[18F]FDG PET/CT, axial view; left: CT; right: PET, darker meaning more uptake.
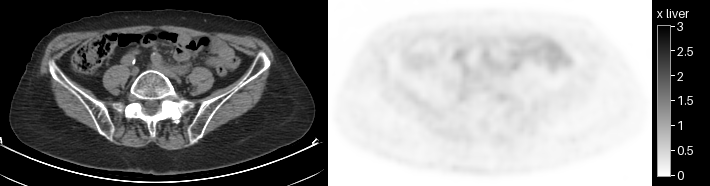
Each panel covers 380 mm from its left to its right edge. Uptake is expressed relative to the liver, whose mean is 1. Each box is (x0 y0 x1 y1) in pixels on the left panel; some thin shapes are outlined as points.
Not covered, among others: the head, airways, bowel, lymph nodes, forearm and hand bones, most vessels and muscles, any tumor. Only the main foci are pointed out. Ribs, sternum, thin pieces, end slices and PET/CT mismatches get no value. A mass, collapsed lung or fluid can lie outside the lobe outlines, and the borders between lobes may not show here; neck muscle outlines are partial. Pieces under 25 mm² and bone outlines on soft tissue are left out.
Pelvis.
[{"structure": "left iliac artery", "location": "(151 52 162 62) and (173 67 186 72)"}, {"structure": "right iliac artery", "location": "(123 54 134 65)"}, {"structure": "left iliac vein", "location": "(151 61 176 76)"}, {"structure": "right common iliac vein", "location": "(131 66 138 75)"}, {"structure": "left deep back muscles", "location": "(159 123 185 148)", "uptake": "mean uptake 0.3 times the liver's"}, {"structure": "right deep back muscles", "location": "(116 119 147 146)", "uptake": "mean uptake 0.3 times the liver's"}, {"structure": "left gluteus medius", "location": "outline 261,75 264,76 264,84 257,100 237,117 210,130 209,124 217,112", "uptake": "mean uptake 0.2 times the liver's"}, {"structure": "right gluteus medius", "location": "outline 52,82 60,85 82,105 91,118 91,127 65,111 52,92", "uptake": "mean uptake 0.3 times the liver's"}, {"structure": "left psoas", "location": "(187 68 211 92)", "uptake": "mean uptake 0.2 times the liver's"}, {"structure": "left iliacus", "location": "(207 82 235 98)"}, {"structure": "right psoas", "location": "(103 65 128 92)", "uptake": "mean uptake 0.3 times the liver's"}, {"structure": "left ilium", "location": "outline 261,52 269,62 267,68 225,100 211,116 202,135 191,143 188,128 202,104 229,92 242,81", "uptake": "mean uptake 0.3 times the liver's"}, {"structure": "right ilium", "location": "outline 51,62 75,87 102,104 113,126 111,139 100,133 80,100 52,76 49,66", "uptake": "mean uptake 0.4 times the liver's"}, {"structure": "sacrum", "location": "(171 101 193 113) and (114 104 121 110)"}, {"structure": "vertebra", "location": "(131 71 175 99) and outline 135,108 139,108 139,112 145,117 159,115 167,108 174,114 175,119 166,117 156,121 154,135 151,135 145,120 130,116 131,111", "uptake": "mean uptake 0.5 times the liver's"}]